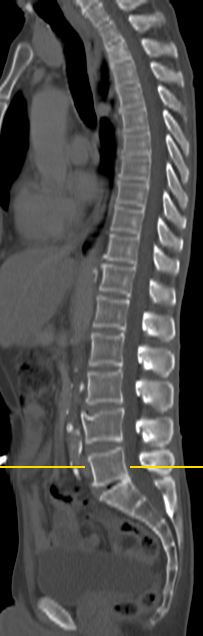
Sagittal CT along the spine; the yellow line, broken over the vertebra, marks the level of the next picture.
The line runs through the body of L5.
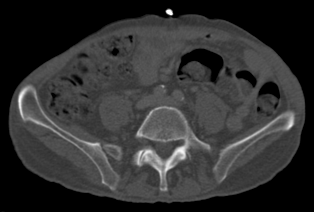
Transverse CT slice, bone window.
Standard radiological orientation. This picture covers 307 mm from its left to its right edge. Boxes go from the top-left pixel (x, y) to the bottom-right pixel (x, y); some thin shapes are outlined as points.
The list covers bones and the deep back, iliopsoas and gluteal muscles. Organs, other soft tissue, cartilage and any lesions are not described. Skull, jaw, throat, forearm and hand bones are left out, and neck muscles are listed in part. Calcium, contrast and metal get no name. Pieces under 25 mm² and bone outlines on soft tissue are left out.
Labeled structures:
L5 vertebra: (137, 107) to (208, 190)
Left ilium: outline (286, 110) (295, 113) (293, 126) (269, 133) (246, 147) (231, 162) (219, 183) (212, 168) (220, 151) (229, 143) (255, 133)
Right ilium: outline (28, 82) (33, 85) (39, 106) (49, 119) (79, 139) (99, 143) (111, 169) (119, 176) (115, 190) (102, 183) (96, 165) (81, 149) (47, 127) (22, 118) (17, 97)
Sacrum: (103, 143) to (122, 159)
Left deep back muscles: (171, 167) to (210, 196)
Right deep back muscles: (122, 167) to (156, 196)
Left gluteus medius: outline (277, 133) (278, 138) (270, 146) (247, 163) (232, 169) (234, 162) (254, 143)
Right gluteus medius: outline (29, 125) (41, 127) (84, 154) (98, 171) (98, 178) (95, 181) (89, 178) (65, 156) (46, 146) (29, 130)
Left psoas: (194, 93) to (224, 130)
Left iliacus: (231, 130) to (252, 141)
Right psoas: (100, 96) to (130, 127)
Right iliacus: (63, 125) to (93, 138)